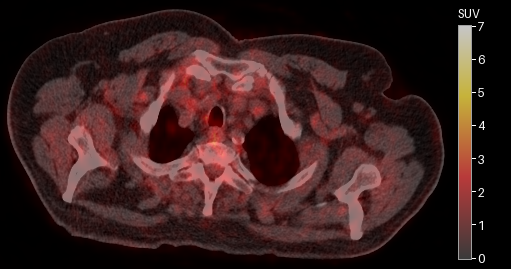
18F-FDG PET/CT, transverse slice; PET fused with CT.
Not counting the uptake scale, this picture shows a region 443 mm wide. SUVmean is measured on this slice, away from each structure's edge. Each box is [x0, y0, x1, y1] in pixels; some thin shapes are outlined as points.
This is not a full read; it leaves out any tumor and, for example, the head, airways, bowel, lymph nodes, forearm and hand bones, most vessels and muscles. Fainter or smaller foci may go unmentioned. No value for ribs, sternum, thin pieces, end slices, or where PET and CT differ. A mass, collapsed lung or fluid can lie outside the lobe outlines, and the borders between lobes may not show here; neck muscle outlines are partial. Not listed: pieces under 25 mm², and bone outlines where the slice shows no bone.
The slice passes through the thoracic inlet.
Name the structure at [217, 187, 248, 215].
Left deep back muscles, SUVmean 0.9.
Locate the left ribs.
Outline 269,76 282,90 283,112 294,126 299,127 299,137 292,138 281,128 280,107 271,91 and [234, 159, 254, 180] and outline 314,162 313,171 302,183 294,188 277,192 294,176 310,167.
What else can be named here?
Left clavicle: [232, 75, 255, 91]; SUVmean 1.2
Right clavicle: [185, 65, 211, 80]; SUVmean 1.1
Right scapula: outline 76,126 86,128 94,148 110,164 98,165 85,172 70,201 66,201 63,194 70,171 79,157 67,137; SUVmean 0.9
Sternum: [197, 51, 255, 80]
Left upper lobe: [244, 121, 294, 183]; SUVmean 0.6
Right deep back muscles: [172, 183, 202, 209]; SUVmean 1.0
Left scapula: [334, 164, 380, 238] and [318, 202, 326, 206]; SUVmean 0.9
Right ribs: [161, 75, 173, 89] and [140, 92, 162, 132] and [134, 152, 194, 175]
Left thyroid lobe: [230, 97, 244, 112] and [228, 115, 234, 121]
Vertebrae (parts of two levels): [198, 142, 234, 165] and [171, 162, 207, 182] and [217, 167, 251, 192] and [203, 179, 220, 214]; SUVmean 1.6
Right upper lobe: [151, 110, 191, 161]; SUVmean 0.6